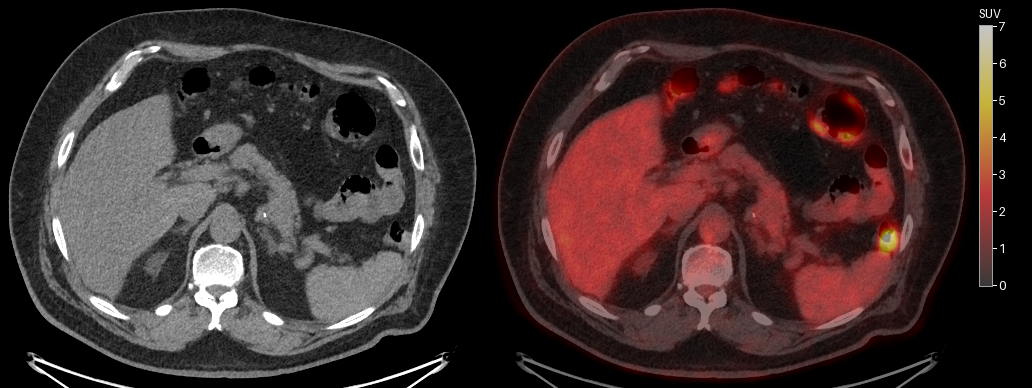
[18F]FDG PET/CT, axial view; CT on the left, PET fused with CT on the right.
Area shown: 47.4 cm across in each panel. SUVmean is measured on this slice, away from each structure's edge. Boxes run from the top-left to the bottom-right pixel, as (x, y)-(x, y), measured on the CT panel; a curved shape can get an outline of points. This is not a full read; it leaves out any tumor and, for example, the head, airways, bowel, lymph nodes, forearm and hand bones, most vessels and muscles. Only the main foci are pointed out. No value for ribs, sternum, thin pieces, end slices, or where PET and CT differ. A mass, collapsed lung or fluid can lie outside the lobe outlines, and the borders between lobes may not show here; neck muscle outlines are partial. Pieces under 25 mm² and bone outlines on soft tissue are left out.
Abdomen.
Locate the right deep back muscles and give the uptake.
At (140, 304)-(208, 346); SUVmean about 0.5.
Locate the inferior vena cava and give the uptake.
At (179, 193)-(210, 221); SUVmean about 1.8.
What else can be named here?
Pancreas: outline (243, 144) (255, 145) (256, 151) (280, 175) (284, 175) (295, 190) (299, 226) (292, 238) (285, 237) (268, 214) (266, 204) (270, 187) (255, 172) (231, 166) (230, 156) and (310, 235)-(319, 240); SUVmean about 1.6
Portal and splenic vein: (180, 164)-(225, 180) and (303, 238)-(330, 254) and (159, 182)-(164, 188); SUVmean about 1.8
Left adrenal gland: (257, 227)-(284, 255)
Right kidney: (146, 253)-(164, 272)
Stomach: (203, 122)-(242, 152); SUVmean about 1.8
Aorta: (210, 207)-(241, 241); SUVmean about 1.7
Liver: (60, 93)-(215, 298); SUVmean about 2.2
Right ribs: (58, 133)-(72, 166) and (53, 220)-(67, 259) and (91, 298)-(128, 318) and (155, 306)-(170, 314)
Left deep back muscles: (222, 308)-(294, 351); SUVmean about 0.5
Spleen: (305, 252)-(402, 320); SUVmean about 1.9
Left ribs: (411, 138)-(423, 169) and (411, 216)-(422, 249) and (329, 309)-(372, 328) and (264, 313)-(281, 323)
Right adrenal gland: (173, 222)-(195, 234)
Vertebrae (parts of two levels): (193, 245)-(241, 297) and (222, 291)-(236, 298) and outline (196, 298) (210, 300) (216, 305) (234, 299) (236, 302) (220, 313) (217, 322) (219, 327) (210, 328) (212, 312) (208, 307) (199, 304); SUVmean about 1.4
There is also increased uptake at (391, 230)-(407, 251) (peak over SUV 7, where the scale ends).